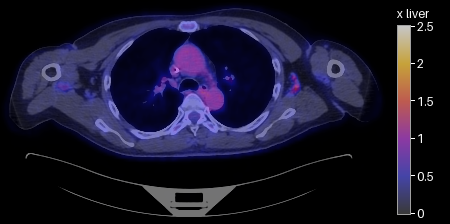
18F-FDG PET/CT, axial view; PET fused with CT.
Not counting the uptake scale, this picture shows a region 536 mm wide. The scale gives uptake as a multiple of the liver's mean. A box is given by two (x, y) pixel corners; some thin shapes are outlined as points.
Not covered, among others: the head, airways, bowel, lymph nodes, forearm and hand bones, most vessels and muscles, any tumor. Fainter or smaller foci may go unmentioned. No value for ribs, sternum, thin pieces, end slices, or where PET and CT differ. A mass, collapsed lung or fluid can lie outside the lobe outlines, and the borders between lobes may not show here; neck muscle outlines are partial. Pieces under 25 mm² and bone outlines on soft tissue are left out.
The slice passes through the chest.
Anatomy and uptake:
- Left lower lobe: (211, 101)-(267, 126); mean uptake 0.2 times the liver's
- Right lower lobe: outline (177, 107) (176, 115) (167, 125) (155, 131) (140, 130) (139, 127) (158, 121)
- Left upper lobe: (191, 26)-(273, 102); mean uptake 0.2 times the liver's
- Right upper lobe: (111, 30)-(188, 127); mean uptake 0.2 times the liver's
- Aorta: (174, 45)-(206, 74) and (205, 86)-(223, 109); mean uptake 0.9 times the liver's
- Left deep back muscles: (198, 127)-(219, 143); mean uptake 0.3 times the liver's
- Right deep back muscles: (169, 128)-(192, 145); mean uptake 0.3 times the liver's
- Left humerus: (327, 60)-(343, 77); mean uptake 0.1 times the liver's
- Right humerus: (42, 63)-(60, 80); mean uptake 0.2 times the liver's
- Left scapula: outline (288, 108) (292, 108) (294, 110) (293, 114) (286, 118) (279, 119) (271, 125) (262, 136) (256, 136) (275, 119) (278, 119)
- Right scapula: outline (97, 119) (101, 119) (125, 141) (133, 144) (130, 146) (112, 131) (104, 131) (99, 128) (96, 125)
- Sternum: (179, 21)-(197, 31)
- Vertebrae (parts of two levels): (182, 93)-(204, 108) and (171, 111)-(190, 134) and (198, 111)-(216, 132) and (191, 126)-(197, 134)
- Right ribs: (116, 41)-(133, 57) and (105, 76)-(110, 90) and (109, 101)-(118, 119) and outline (179, 108) (182, 109) (183, 114) (166, 134) (139, 137) (131, 131) (158, 132) (176, 118)
- Left ribs: (241, 29)-(258, 40) and (273, 59)-(280, 73) and (273, 83)-(280, 99) and (205, 108)-(229, 130) and outline (265, 112) (268, 112) (265, 118) (253, 129) (248, 131) (233, 130) (248, 125)